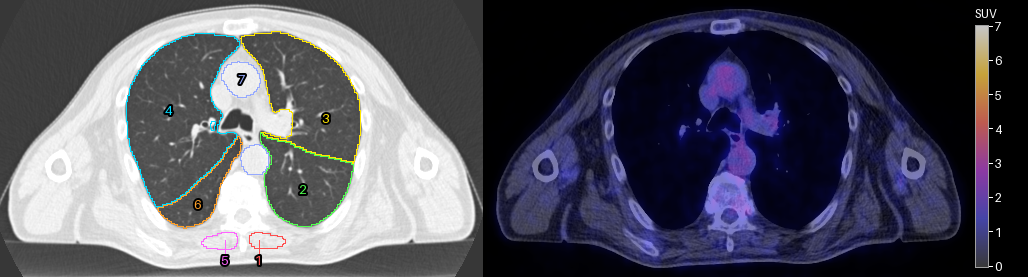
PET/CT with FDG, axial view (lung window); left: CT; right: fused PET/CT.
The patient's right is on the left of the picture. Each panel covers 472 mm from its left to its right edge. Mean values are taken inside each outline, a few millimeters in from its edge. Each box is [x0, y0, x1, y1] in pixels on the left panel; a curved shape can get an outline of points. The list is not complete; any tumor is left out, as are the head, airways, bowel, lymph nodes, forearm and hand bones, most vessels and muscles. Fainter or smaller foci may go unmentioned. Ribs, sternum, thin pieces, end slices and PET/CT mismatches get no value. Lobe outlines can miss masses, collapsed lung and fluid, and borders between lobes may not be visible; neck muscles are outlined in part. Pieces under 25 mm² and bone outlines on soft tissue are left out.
Chest.
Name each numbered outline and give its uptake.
1: left deep back muscles, SUVmean about 0.9
2: left lower lobe, SUVmean about 0.4
3: left upper lobe, SUVmean about 0.3
4: right upper lobe, SUVmean about 0.3
5: right deep back muscles, SUVmean about 0.7
6: right lower lobe, SUVmean about 0.4
7: aorta, SUVmean about 1.9
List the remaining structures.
Left humerus: [414, 148, 438, 179]; SUVmean about 0.6
Right humerus: [45, 150, 70, 181]; SUVmean about 0.7
Right scapula: [140, 232, 170, 255]
Sternum: [223, 19, 254, 33]
Vertebrae (parts of two levels): [226, 173, 256, 187] and [221, 184, 274, 232] and [240, 238, 245, 251]; SUVmean about 1.6
Right ribs: [137, 42, 160, 67] and [117, 88, 126, 106] and [118, 121, 126, 140] and [124, 155, 137, 180] and [143, 199, 166, 229] and [219, 202, 223, 215]
Left ribs: [320, 44, 340, 61] and [351, 76, 363, 94] and [361, 110, 370, 131] and [354, 152, 363, 178] and [263, 202, 268, 214] and outline 346,202 348,202 347,211 333,228 328,231 317,232 321,229 323,222 327,221